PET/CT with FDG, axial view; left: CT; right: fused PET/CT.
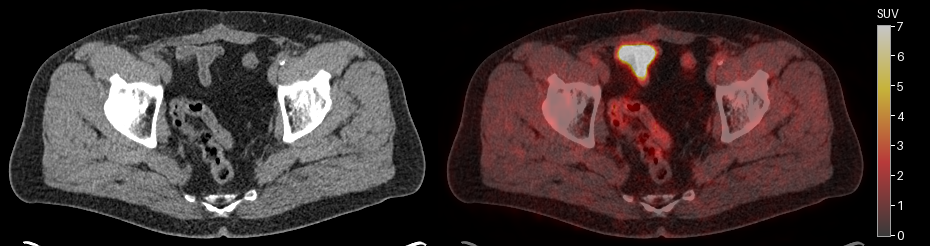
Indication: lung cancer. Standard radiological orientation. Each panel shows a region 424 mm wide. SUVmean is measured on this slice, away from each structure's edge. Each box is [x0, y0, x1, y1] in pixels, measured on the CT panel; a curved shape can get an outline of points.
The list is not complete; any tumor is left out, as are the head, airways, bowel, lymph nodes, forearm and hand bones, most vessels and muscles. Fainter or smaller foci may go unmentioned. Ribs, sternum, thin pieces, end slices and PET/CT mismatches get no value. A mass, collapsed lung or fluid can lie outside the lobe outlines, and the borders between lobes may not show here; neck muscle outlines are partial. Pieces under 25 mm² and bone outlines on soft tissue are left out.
Pelvic level.
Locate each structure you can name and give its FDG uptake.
The left external iliac or femoral artery is at [278, 51, 290, 64]. The right external iliac or femoral artery is at [142, 51, 153, 61]. Left external iliac or femoral vein: [267, 62, 280, 82]. The right external iliac or femoral vein is at [154, 59, 170, 81]. Left gluteus maximus, [254, 152, 390, 215], SUVmean 0.7. Right gluteus maximus [47, 148, 190, 216]: SUVmean 0.7. The left gluteus medius is at [305, 74, 389, 159], SUVmean 1.0. Right gluteus medius [45, 83, 104, 159]: SUVmean 0.9. Left gluteus minimus, outline 351,71 357,76 350,89 349,111 329,133 315,136 335,105 345,75, SUVmean 1.1. Right gluteus minimus, outline 84,86 92,92 107,121 126,137 126,141 108,138 85,118 81,110, SUVmean 1.1. The left iliopsoas is at [281, 45, 349, 79], SUVmean 1.0. The right iliopsoas is at [91, 46, 155, 81], SUVmean 0.9. The left ilium and acetabulum are at [278, 69, 330, 142], SUVmean 1.0. Right ilium and acetabulum, [105, 74, 163, 147], SUVmean 0.9. Sacrum, outline 251,189 253,189 253,190 255,191 255,193 257,194 257,195 255,196 255,198 253,199 242,199 241,201 239,201 237,204 233,206 232,210 227,211 224,215 219,215 217,211 210,210 210,209 207,208 207,206 202,202 204,202 205,201 205,197 208,196 227,196 228,194 229,194 230,196 231,194 232,194 233,196 235,196 236,199 241,200 244,198 245,194 246,194 248,191 250,191 and [185, 196, 193, 201], SUVmean 0.7.
There is increased uptake at [180, 44, 217, 78] (peak above SUV 7, the top of the scale).